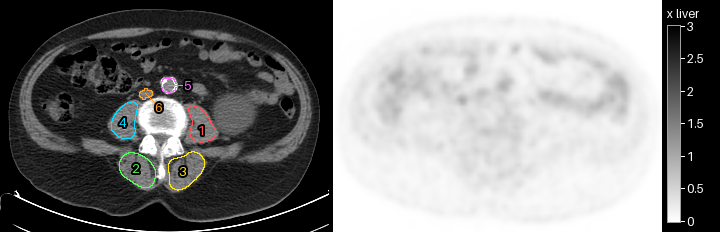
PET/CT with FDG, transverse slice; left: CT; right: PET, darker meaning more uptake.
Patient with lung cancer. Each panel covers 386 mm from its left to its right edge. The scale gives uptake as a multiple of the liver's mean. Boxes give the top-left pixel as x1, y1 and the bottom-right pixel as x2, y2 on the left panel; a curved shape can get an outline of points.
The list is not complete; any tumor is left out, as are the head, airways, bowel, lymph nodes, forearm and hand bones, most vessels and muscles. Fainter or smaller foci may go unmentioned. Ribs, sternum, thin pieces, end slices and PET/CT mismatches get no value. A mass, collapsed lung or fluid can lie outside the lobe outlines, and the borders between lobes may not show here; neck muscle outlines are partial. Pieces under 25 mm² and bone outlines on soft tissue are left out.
Abdomen.
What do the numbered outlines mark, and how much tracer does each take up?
1: left psoas, mean uptake 0.2 times the liver's
2: right deep back muscles, mean uptake 0.3 times the liver's
3: left deep back muscles, mean uptake 0.3 times the liver's
4: right psoas, mean uptake 0.3 times the liver's
5: aorta
6: inferior vena cava
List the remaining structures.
Vertebrae (parts of two levels): x1=139 y1=98 x2=184 y2=126 and x1=147 y1=128 x2=162 y2=133 and x1=165 y1=130 x2=183 y2=153 and x1=139 y1=135 x2=154 y2=152 and x1=145 y1=144 x2=155 y2=154 and x1=164 y1=144 x2=174 y2=156 and x1=157 y1=169 x2=163 y2=178